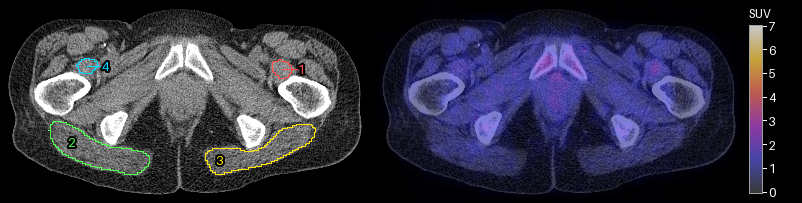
18F-FDG PET/CT, axial view; CT on the left, PET fused with CT on the right.
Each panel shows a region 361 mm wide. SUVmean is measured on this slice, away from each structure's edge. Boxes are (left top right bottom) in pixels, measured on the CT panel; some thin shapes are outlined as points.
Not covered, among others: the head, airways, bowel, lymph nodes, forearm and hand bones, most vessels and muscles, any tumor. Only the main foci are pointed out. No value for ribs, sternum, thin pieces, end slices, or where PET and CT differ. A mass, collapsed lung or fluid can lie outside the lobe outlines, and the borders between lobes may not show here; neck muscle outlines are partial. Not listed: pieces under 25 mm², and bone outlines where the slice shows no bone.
Pelvis.
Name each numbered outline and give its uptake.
1: left iliopsoas, SUVmean 1.9
2: right gluteus maximus, SUVmean 0.8
3: left gluteus maximus, SUVmean 0.8
4: right iliopsoas, SUVmean 1.6
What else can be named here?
Left pubic bone: (185 42 212 83); SUVmean 1.9
Left ischium: (238 115 265 147); SUVmean 1.3
Right ischium: (101 111 126 144); SUVmean 1.5
Right pubic bone: (155 42 183 80); SUVmean 2.1
Left femur: (278 76 330 118); SUVmean 0.8
Right femur: (35 72 90 115); SUVmean 0.8